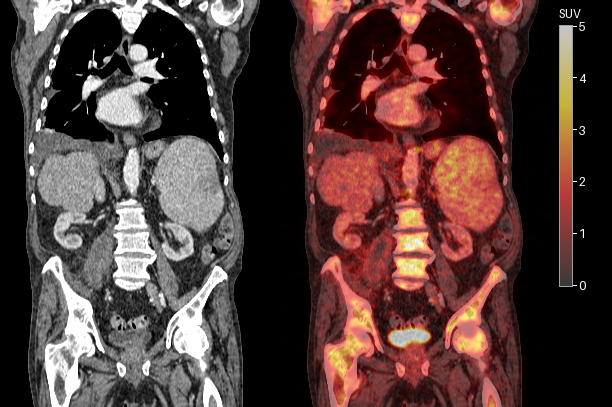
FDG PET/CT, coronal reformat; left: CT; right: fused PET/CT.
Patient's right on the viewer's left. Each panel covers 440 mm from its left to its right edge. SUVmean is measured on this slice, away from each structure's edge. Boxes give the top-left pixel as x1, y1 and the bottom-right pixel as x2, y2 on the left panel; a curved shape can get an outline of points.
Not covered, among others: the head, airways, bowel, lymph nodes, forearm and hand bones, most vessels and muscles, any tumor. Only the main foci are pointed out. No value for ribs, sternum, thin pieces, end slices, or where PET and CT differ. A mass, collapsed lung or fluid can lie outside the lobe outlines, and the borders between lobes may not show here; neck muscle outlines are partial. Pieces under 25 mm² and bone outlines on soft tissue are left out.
The plane lies in the middle of the trunk.
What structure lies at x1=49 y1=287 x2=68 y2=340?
Right gluteus minimus, SUVmean about 0.7.
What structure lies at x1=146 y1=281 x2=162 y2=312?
Left iliac vein, SUVmean about 1.1.
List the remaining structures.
Left ribs: outline 152,0 158,0 166,8 175,11 176,14 171,14 164,8 153,5 and x1=142 y1=9 x2=145 y2=16 and x1=185 y1=24 x2=194 y2=33 and x1=197 y1=39 x2=201 y2=48 and x1=201 y1=54 x2=205 y2=63 and x1=203 y1=69 x2=208 y2=78 and x1=207 y1=86 x2=212 y2=95 and x1=211 y1=109 x2=215 y2=119 and x1=218 y1=131 x2=223 y2=142 and x1=223 y1=154 x2=226 y2=162 and x1=224 y1=174 x2=226 y2=185
Right inferior pubic (ischiopubic) ramus: x1=116 y1=362 x2=125 y2=376
Left upper lobe: x1=134 y1=11 x2=205 y2=98; SUVmean about 0.4
Left adrenal gland: x1=148 y1=184 x2=153 y2=194
Left scapula: x1=199 y1=0 x2=207 y2=10
Left kidney: x1=161 y1=221 x2=192 y2=260; SUVmean about 1.8
Spleen: x1=155 y1=137 x2=223 y2=230
Right gluteus medius: x1=37 y1=274 x2=56 y2=344; SUVmean about 0.8
Right middle lobe: x1=70 y1=84 x2=80 y2=97 and x1=53 y1=88 x2=61 y2=93
Vertebrae (parts of 7 levels): x1=109 y1=0 x2=125 y2=5 and x1=124 y1=0 x2=149 y2=10 and x1=121 y1=13 x2=139 y2=27 and x1=126 y1=28 x2=134 y2=33 and x1=120 y1=199 x2=135 y2=203 and x1=115 y1=208 x2=146 y2=228 and x1=114 y1=233 x2=153 y2=254 and x1=113 y1=255 x2=154 y2=277; SUVmean about 3.5
Left gluteus medius: x1=217 y1=285 x2=228 y2=325; SUVmean about 0.7
Right scapula: x1=34 y1=0 x2=71 y2=33; SUVmean about 2.2
Left humerus: x1=210 y1=0 x2=242 y2=25; SUVmean about 2.1
Right upper lobe: x1=51 y1=9 x2=120 y2=89; SUVmean about 0.3
Liver: x1=37 y1=150 x2=98 y2=211
Left ilium and acetabulum: outline 213,266 219,266 225,272 226,278 216,282 207,294 200,309 198,327 185,325 170,336 169,346 166,348 166,328 171,317 201,290 210,277; SUVmean about 2.5
Stomach: x1=145 y1=141 x2=164 y2=157
Left lower lobe: x1=144 y1=88 x2=222 y2=158
Right humerus: x1=32 y1=0 x2=48 y2=8
Right femur: x1=45 y1=330 x2=91 y2=406; SUVmean about 2.3
Left gluteus minimus: x1=205 y1=289 x2=217 y2=329; SUVmean about 0.5
Inferior vena cava: x1=93 y1=174 x2=104 y2=202; SUVmean about 1.3
Left iliac artery: x1=159 y1=293 x2=165 y2=305
Left atrium: x1=99 y1=90 x2=137 y2=123; SUVmean about 1.9
Right lower lobe: x1=44 y1=88 x2=106 y2=140 and x1=110 y1=135 x2=112 y2=140
Sacrum: x1=115 y1=279 x2=143 y2=290; SUVmean about 2.2
Right kidney: x1=53 y1=212 x2=85 y2=248; SUVmean about 1.9
Pulmonary artery: x1=136 y1=62 x2=157 y2=78 and x1=83 y1=81 x2=102 y2=91; SUVmean about 1.8
Right iliopsoas: x1=63 y1=223 x2=113 y2=295; SUVmean about 1.1
Right ilium and acetabulum: outline 54,255 59,257 62,275 73,292 88,300 92,309 90,318 94,324 103,352 99,350 90,352 93,341 82,333 67,333 65,328 69,309 62,285 51,269 48,267 45,271 42,271 46,261; SUVmean about 2.3
Urinary bladder: x1=109 y1=330 x2=150 y2=346; peak over SUV 5, where the scale ends
Left femur: x1=173 y1=324 x2=208 y2=372 and x1=203 y1=377 x2=221 y2=406; SUVmean about 2.2
Left iliopsoas: outline 152,234 169,267 172,268 179,296 192,287 198,287 209,272 200,290 179,308 171,307 157,280 155,273 156,253 152,247 and x1=197 y1=364 x2=202 y2=372; SUVmean about 0.8
Left inferior pubic (ischiopubic) ramus: x1=142 y1=360 x2=149 y2=374
Right clavicle: x1=73 y1=0 x2=80 y2=3
Right ribs: x1=99 y1=0 x2=108 y2=3 and x1=113 y1=8 x2=120 y2=18 and x1=74 y1=13 x2=86 y2=22 and x1=60 y1=30 x2=67 y2=38 and x1=53 y1=45 x2=59 y2=53 and x1=49 y1=60 x2=54 y2=68 and x1=45 y1=77 x2=48 y2=87 and x1=41 y1=98 x2=45 y2=110 and x1=35 y1=120 x2=40 y2=130 and x1=29 y1=143 x2=33 y2=151 and x1=30 y1=165 x2=33 y2=173 and x1=32 y1=193 x2=34 y2=202
Aorta: x1=123 y1=146 x2=139 y2=194 and x1=130 y1=45 x2=147 y2=61; SUVmean about 1.8
Left clavicle: x1=179 y1=0 x2=189 y2=7